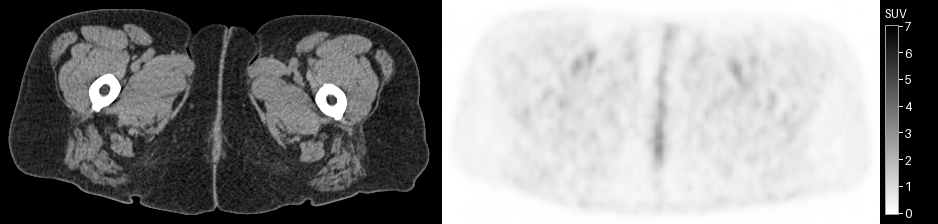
FDG PET/CT, transverse slice; CT on the left, PET in inverted gray scale on the right.
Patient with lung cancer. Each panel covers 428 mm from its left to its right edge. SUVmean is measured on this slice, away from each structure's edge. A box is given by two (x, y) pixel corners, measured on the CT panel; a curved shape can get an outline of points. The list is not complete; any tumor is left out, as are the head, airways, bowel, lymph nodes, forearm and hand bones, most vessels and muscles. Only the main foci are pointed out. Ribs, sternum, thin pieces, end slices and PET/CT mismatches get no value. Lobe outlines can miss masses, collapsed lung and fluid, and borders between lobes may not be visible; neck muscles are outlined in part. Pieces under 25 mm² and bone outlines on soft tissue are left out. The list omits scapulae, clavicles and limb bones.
Level of the upper thighs, below the pelvic bones.
Left gluteus maximus (322, 139)-(356, 185): SUVmean about 0.7. Right gluteus maximus (72, 130)-(121, 180): SUVmean about 0.6.